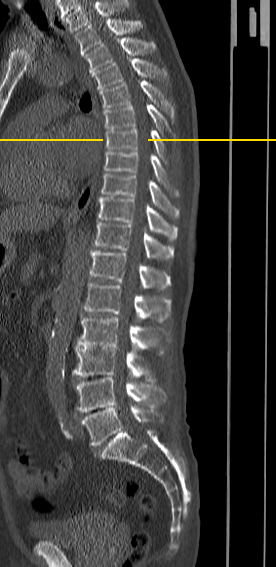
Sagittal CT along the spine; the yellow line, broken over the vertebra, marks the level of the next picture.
Level: T7.
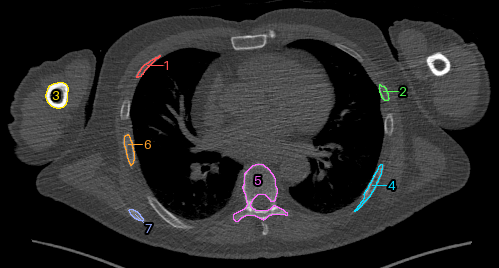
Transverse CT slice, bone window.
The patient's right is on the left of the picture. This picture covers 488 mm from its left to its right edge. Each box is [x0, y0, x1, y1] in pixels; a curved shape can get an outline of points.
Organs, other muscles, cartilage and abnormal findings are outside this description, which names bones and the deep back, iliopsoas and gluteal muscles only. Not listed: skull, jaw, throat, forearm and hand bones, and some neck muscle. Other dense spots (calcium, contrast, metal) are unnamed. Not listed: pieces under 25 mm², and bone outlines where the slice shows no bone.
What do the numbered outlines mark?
1: right 4th rib
2: left 5th rib
3: right humerus
4: left 7th rib
5: T7 vertebra
6: right 6th rib
7: right scapula
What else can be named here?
Part of T6: [262, 223, 267, 234]
Left 4th rib: [335, 44, 361, 60]
Left 6th rib: [384, 113, 392, 134]
Right 5th rib: [121, 99, 129, 118]
Right 7th rib: outline 149,196 152,196 172,215 190,227 173,226 154,209 148,199
Sternum: [230, 34, 267, 49]
Left humerus: [425, 53, 450, 76]
Left deep back muscles: [270, 218, 312, 237]
Right deep back muscles: [215, 218, 258, 240]